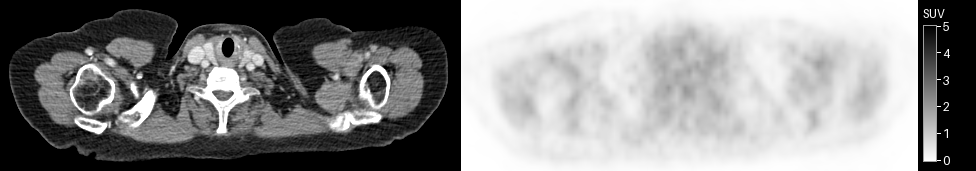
[18F]FDG PET/CT, transverse slice; CT on the left, PET in inverted gray scale on the right.
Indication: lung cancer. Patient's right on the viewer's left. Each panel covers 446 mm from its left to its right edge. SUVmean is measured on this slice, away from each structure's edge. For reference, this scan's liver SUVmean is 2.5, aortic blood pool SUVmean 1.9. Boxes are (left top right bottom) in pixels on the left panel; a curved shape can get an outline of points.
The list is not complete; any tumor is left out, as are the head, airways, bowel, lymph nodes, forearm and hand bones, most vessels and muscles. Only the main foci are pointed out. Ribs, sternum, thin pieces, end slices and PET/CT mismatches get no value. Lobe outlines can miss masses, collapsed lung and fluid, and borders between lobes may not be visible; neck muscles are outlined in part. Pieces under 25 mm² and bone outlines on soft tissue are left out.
Level of the lower cervical spine.
Anatomy and uptake:
- Left lobe of the thyroid: (240 49 252 66)
- Right lobe of the thyroid: (204 42 215 63)
- Left paraspinal muscles (part): (231 106 254 131); mean SUV 1.1
- Right paraspinal muscles (part): (189 104 214 128); mean SUV 1.3
- Left clavicle: (327 114 350 129)
- Right clavicle: (118 91 154 124); mean SUV 0.8
- Left humerus: (359 65 389 114); mean SUV 0.7
- Right humerus: (70 63 114 116); mean SUV 0.6
- Left scapula: (351 105 380 124); mean SUV 0.7
- Right scapula: (76 116 107 133) and (132 85 137 96); mean SUV 0.5
- Cervical vertebrae (parts of two levels): (209 67 236 77) and outline 209,75 218,83 231,81 236,75 240,87 253,87 259,92 249,94 247,99 231,107 227,112 225,131 217,131 219,112 214,103 205,97 195,97 194,92 188,90 189,86 205,89; mean SUV 1.3